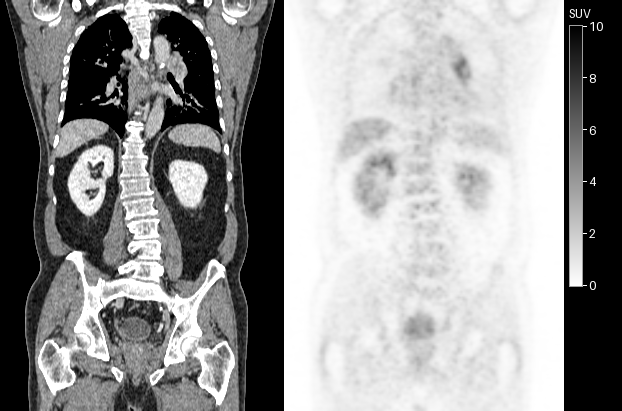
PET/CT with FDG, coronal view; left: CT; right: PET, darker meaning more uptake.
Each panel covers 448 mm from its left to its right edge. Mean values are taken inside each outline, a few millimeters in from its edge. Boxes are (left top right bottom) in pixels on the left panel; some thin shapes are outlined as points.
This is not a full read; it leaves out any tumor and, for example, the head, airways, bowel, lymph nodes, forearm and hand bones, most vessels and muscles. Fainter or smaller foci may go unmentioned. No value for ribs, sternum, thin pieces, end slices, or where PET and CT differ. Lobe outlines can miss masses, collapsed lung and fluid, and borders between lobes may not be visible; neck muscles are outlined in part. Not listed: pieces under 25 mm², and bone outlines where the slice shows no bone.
The plane lies in the back part of the trunk.
The bladder is at (120 328 146 339), SUV up to 4.2 here. The left kidney is at (168 160 206 205), mean SUV 2.5. The right kidney is at (68 145 113 215), mean SUV 2.7. Liver, (56 120 107 155), mean SUV 2.6. Lower lobe of the left lung outline 185,88 208,92 214,96 212,98 214,99 214,108 217,107 217,123 220,132 201,121 181,121 181,117 176,118 176,123 169,123 170,127 161,130 166,111 171,107 176,107 176,110 173,111 174,118 177,117 177,113 181,114 183,111 187,113 187,107 203,116 207,114 199,109 210,112 212,108 210,102 207,106 204,106 191,91 186,89 185,91 and (177 90 189 100) and (168 99 170 104): mean SUV 0.9. Lower lobe of the right lung, (61 75 127 136), mean SUV 0.9. Middle lobe of the right lung: (68 79 94 91). The upper lobe of the left lung is at (158 13 214 93), mean SUV 0.9. Upper lobe of the right lung (70 15 130 78): mean SUV 0.8. Spleen, (168 126 219 151), mean SUV 1.9. Aorta (145 94 163 136) and (153 38 168 76): mean SUV 1.9. Left gluteus medius, (208 278 233 337), mean SUV 0.8. The right gluteus medius is at (39 261 75 342), mean SUV 0.7. The left gluteus minimus is at (197 295 214 339), mean SUV 0.8. Right gluteus minimus outline 77,291 81,293 83,305 74,327 67,335 53,339 65,326 70,306 75,299: mean SUV 0.9. Left psoas muscle, (155 193 181 275), mean SUV 0.8. Left iliopsoas muscle (179 274 203 296): mean SUV 0.6. Right psoas muscle, (105 199 124 260), mean SUV 0.7. Right iliacus muscle at (89 266 98 279). Left iliac bone, acetabulum and ischium outline 211,259 223,266 223,277 215,279 198,300 195,320 196,326 200,328 200,335 194,341 185,343 184,359 168,365 152,386 150,384 150,373 153,370 160,370 164,367 164,355 177,320 172,311 173,300 176,295 186,298 196,292 206,277 208,263: mean SUV 1.1. Right iliac bone and acetabulum outline 72,251 80,251 83,265 86,268 86,279 91,285 96,285 100,278 99,301 102,307 96,316 104,336 108,355 106,361 100,357 87,354 86,343 75,331 76,323 84,307 84,285 75,263 67,258 68,253: mean SUV 1.1. The right ischiopubic ramus and ischium are at (111 366 121 382). The sacrum is at (101 278 171 309), mean SUV 1.4. Left clavicle: (187 0 193 3). Right clavicle at (86 0 94 5). Left femur, (182 336 233 404), mean SUV 0.7. The right femur is at (38 332 88 393), mean SUV 0.6. Left humerus (221 0 250 16): mean SUV 0.4. Right humerus, (32 0 62 22), mean SUV 0.4. Left scapula (222 11 236 23) and (204 0 211 7): mean SUV 1.4. Right scapula, (72 0 80 10) and (48 15 60 27), mean SUV 1.0. The vertebrae (parts of 15 levels) are at (129 0 142 3) and (124 2 149 16) and (129 17 149 29) and (134 28 149 42) and (138 41 149 55) and (140 54 148 59) and (131 122 142 125) and (127 128 142 142) and (122 145 144 157) and (120 160 147 175) and (120 178 151 198) and (122 197 156 219) and (127 220 158 237) and (127 240 159 258) and (117 259 163 281), mean SUV 1.9. The right ribs are at (116 4 122 8) and (96 8 114 16) and (124 17 126 22) and (75 26 83 35) and (68 43 72 52) and (64 56 69 63) and (63 68 67 76) and (61 81 66 87) and (60 92 65 100) and (58 111 62 121) and (54 135 57 145) and (49 165 53 174) and (53 197 55 204). The left ribs are at (153 4 179 10) and (151 11 153 16) and (192 21 201 29) and (205 38 212 44) and (211 51 215 59) and (213 64 217 72) and (215 81 219 89) and (216 96 221 108) and (219 118 223 130) and (224 145 228 153) and (227 171 231 179) and (225 205 226 209).
Increased uptake in or close to the bladder lies at (125 328 133 333) and (143 328 146 331); highest among them: SUV up to 4.5 here. On PET there is increased uptake at (177 175 179 177) and (185 175 187 179), in or next to the left kidney (brightest of these: SUV up to 4.6 here). On PET there is increased uptake at (86 156 107 170), in or next to the right kidney (SUV up to 5.4 here).
There is a focus of increased uptake in the chest, left of the midline, next to the upper lobe of the left lung (SUV up to 5.5 here), at (169 58 184 82).